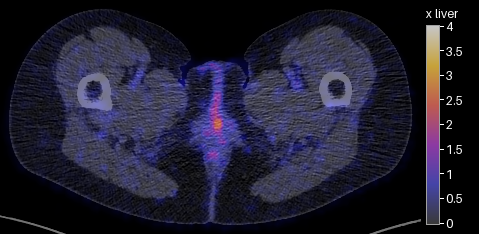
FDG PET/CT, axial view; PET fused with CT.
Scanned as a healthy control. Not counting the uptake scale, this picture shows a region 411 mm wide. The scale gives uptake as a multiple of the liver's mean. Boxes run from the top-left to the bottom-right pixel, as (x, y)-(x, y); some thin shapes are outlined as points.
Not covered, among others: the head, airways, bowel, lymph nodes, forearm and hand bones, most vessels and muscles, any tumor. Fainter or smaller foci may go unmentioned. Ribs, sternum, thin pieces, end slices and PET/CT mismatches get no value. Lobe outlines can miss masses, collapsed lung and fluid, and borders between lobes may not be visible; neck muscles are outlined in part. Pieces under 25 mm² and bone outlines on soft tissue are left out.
Upper thighs.
[{"structure": "left gluteus maximus", "location": "outline (343, 118) (352, 119) (356, 127) (355, 148) (346, 162) (304, 191) (282, 199) (260, 199) (256, 192) (259, 181) (306, 158) (330, 137)", "uptake": "about 0.2 x liver"}, {"structure": "right gluteus maximus", "location": "(65, 118)-(173, 195)", "uptake": "about 0.2 x liver"}, {"structure": "left femur", "location": "(319, 70)-(351, 107)", "uptake": "about 0.2 x liver"}, {"structure": "right femur", "location": "(77, 72)-(112, 111)", "uptake": "about 0.3 x liver"}]
There is a focus of increased uptake in the region below the hip bones, near the midline (up to 2.6 x liver), at (214, 118)-(220, 129).